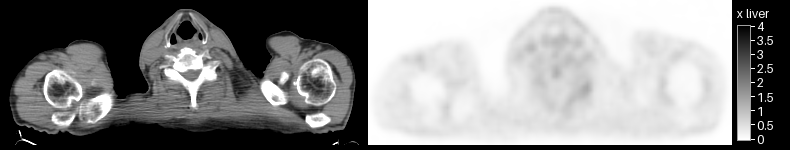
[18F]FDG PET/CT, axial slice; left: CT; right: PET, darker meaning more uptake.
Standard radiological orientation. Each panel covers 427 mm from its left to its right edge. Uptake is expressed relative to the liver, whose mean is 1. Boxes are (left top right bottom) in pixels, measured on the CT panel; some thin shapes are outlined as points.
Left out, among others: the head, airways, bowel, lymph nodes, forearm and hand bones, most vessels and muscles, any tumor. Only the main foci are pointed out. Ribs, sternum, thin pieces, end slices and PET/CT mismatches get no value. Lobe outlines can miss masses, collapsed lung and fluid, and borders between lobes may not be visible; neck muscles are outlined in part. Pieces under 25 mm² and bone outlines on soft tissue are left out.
Level of the lower cervical spine.
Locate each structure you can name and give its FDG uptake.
| Structure | Location | Uptake |
|---|---|---|
| left deep back muscles (part) | (199 90 217 110) | mean uptake 0.9 times the liver's |
| right deep back muscles (part) | (163 89 184 110) | mean uptake 0.6 times the liver's |
| left clavicle | (262 81 290 105) | mean uptake 0.2 times the liver's |
| right clavicle | (81 94 110 121) | mean uptake 0.2 times the liver's |
| left humerus | (296 60 335 105) | mean uptake 0.1 times the liver's |
| right humerus | (44 69 81 109) | mean uptake 0.1 times the liver's |
| left scapula | (306 113 328 126) and (281 73 286 80) | - |
| right scapula | (53 104 80 125) | mean uptake 0.2 times the liver's |
| cervical vertebrae (parts of two levels) | (166 49 212 70) and outline 214,61 219,62 214,69 216,76 199,85 195,93 196,108 192,108 190,92 181,82 167,76 164,70 173,70 186,81 192,82 201,74 203,68 197,67 200,64 205,67 | mean uptake 0.8 times the liver's |